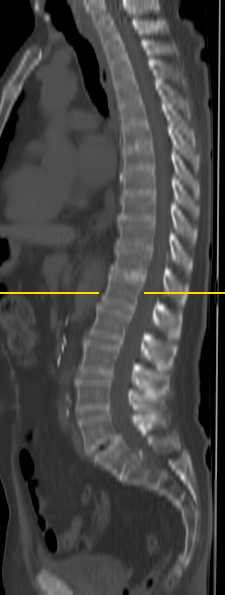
The yellow line on this side view shows where the following axial slice lies.
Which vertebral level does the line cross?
The slice is at L1.
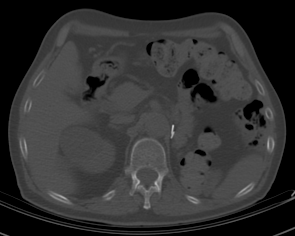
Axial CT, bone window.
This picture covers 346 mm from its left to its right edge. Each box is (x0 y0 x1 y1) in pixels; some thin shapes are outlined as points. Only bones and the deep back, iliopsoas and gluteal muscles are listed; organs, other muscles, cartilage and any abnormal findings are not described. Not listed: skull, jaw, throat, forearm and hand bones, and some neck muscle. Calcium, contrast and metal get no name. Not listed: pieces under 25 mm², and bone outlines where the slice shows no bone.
Part of T12 at (137 185 157 208). L1 vertebra: (129 138 167 194). Left 8th rib: (255 81 264 94). Left 9th rib at (265 108 272 119). Left 10th rib: (267 137 273 151). Left 11th rib at (237 183 254 196). Left 12th rib at (186 195 200 203). Right 8th rib at (33 71 44 86). The right 9th rib is at (24 99 31 112). The right 10th rib is at (19 138 26 157). The right 11th rib is at (48 191 70 203). Right 12th rib: (102 191 114 200). Left deep back muscles at (152 189 193 214). The right deep back muscles are at (96 190 140 212).